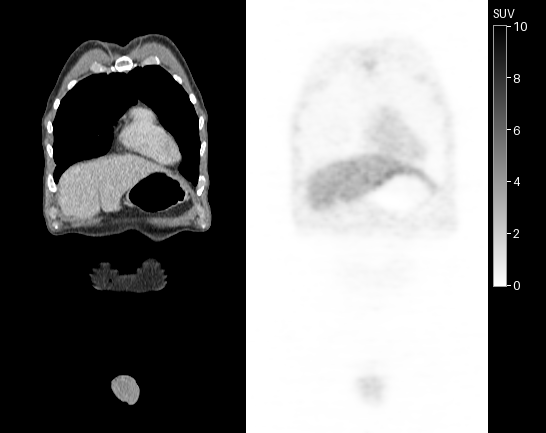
[18F]FDG PET/CT, coronal reformat; CT on the left, PET in inverted gray scale on the right.
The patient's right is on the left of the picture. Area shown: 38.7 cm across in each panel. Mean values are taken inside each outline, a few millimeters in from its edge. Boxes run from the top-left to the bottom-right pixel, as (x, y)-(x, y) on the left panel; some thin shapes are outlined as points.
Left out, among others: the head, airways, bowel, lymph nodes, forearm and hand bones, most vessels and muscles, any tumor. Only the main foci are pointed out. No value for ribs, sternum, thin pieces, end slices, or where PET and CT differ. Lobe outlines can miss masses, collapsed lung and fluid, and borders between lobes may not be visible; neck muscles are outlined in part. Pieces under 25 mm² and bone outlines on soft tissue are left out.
The plane lies in the front part of the trunk.
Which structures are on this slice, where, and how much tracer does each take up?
[{"structure": "liver", "location": "(57, 154)-(163, 218)", "uptake": "mean SUV 2.6"}, {"structure": "lower lobe of the left lung", "location": "(182, 172)-(197, 183)"}, {"structure": "lower lobe of the right lung", "location": "(54, 167)-(64, 179)"}, {"structure": "middle lobe of the right lung", "location": "(53, 107)-(120, 166)", "uptake": "mean SUV 0.3"}, {"structure": "upper lobe of the left lung", "location": "(128, 66)-(199, 175)", "uptake": "mean SUV 0.3"}, {"structure": "upper lobe of the right lung", "location": "(59, 73)-(136, 113)", "uptake": "mean SUV 0.3"}, {"structure": "heart muscle", "location": "(162, 135)-(182, 162)"}, {"structure": "left ventricle", "location": "(170, 148)-(176, 156)"}, {"structure": "right ventricle", "location": "(119, 107)-(169, 164)", "uptake": "mean SUV 1.5"}, {"structure": "sternum", "location": "(114, 56)-(132, 70)"}, {"structure": "right ribs", "location": "(67, 81)-(75, 89) and (53, 99)-(58, 108) and (47, 122)-(51, 132) and (46, 144)-(51, 155) and (47, 174)-(53, 188)"}, {"structure": "left ribs", "location": "(174, 75)-(181, 83) and (189, 94)-(195, 104) and (199, 118)-(202, 128) and (200, 141)-(204, 155)"}]